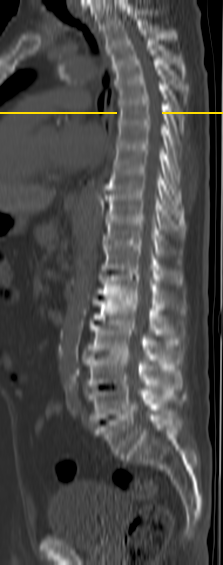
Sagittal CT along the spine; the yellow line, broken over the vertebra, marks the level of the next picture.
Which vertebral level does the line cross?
The slice is at T6.
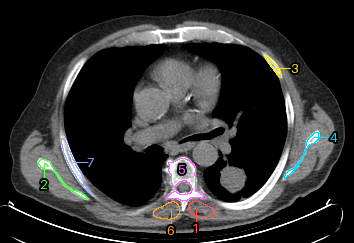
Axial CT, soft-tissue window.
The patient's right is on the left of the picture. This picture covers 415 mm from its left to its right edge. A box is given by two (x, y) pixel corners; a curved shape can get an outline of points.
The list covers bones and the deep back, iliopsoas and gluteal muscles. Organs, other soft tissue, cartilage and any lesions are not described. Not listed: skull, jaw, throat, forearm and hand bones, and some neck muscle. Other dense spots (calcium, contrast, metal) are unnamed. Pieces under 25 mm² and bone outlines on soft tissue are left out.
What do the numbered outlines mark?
1: left deep back muscles
2: right scapula
3: left 5th rib
4: left scapula
5: T6 vertebra
6: right deep back muscles
7: right 6th rib
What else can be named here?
Part of T5: (181, 201)-(186, 209)
Left 6th rib: (286, 97)-(293, 124)
Left 7th rib: outline (285, 157) (274, 183) (256, 203) (245, 208) (232, 208) (223, 204) (243, 202) (252, 197) (267, 183)
Right 5th rib: (64, 61)-(82, 95)
Sternum: (155, 28)-(184, 42)